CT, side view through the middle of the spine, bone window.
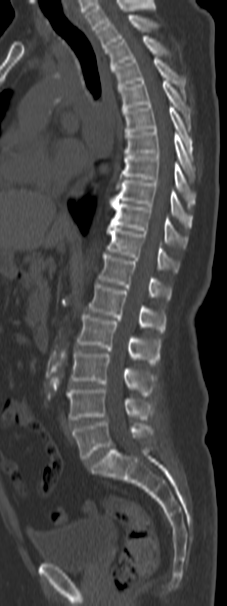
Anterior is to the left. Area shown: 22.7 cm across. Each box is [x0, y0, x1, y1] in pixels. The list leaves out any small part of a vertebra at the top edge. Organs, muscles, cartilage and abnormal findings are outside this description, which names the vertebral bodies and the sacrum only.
The C7 vertebra is at [79, 0, 88, 9] (only partly shown). The T1 vertebra is at [87, 8, 106, 26]. T2: [98, 25, 117, 44]. T3 at [110, 43, 130, 63]. The T4 vertebra is at [116, 63, 141, 84]. T5 at [121, 84, 148, 107]. T6 at [125, 108, 154, 131]. The T7 vertebra is at [127, 132, 158, 155]. T8: [128, 159, 158, 179]. The T9 vertebra is at [125, 182, 156, 203]. T10 at [121, 207, 150, 230]. The T11 vertebra is at [110, 231, 144, 257]. T12 at [103, 258, 134, 284]. L1: [91, 285, 125, 316]. The L2 vertebra is at [78, 317, 114, 347]. L3: [72, 352, 109, 382]. L4 at [69, 390, 105, 417]. L5 at [74, 423, 110, 457]. Sacrum and coccyx: [90, 447, 190, 590].